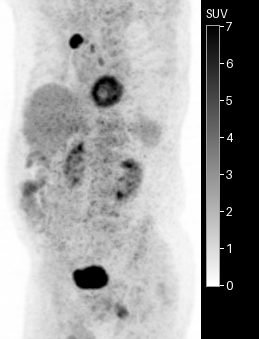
FDG PET of the trunk, maximum intensity projection, seen from 45° left of the front (left anterior oblique), from the shoulders to the upper thighs; darker means more uptake.
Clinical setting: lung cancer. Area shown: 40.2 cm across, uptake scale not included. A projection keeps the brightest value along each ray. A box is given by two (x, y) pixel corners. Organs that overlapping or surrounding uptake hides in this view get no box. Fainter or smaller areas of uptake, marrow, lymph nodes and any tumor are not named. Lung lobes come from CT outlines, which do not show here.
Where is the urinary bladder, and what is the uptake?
At (70, 263)-(110, 290); peak above SUV 7, the top of the scale.
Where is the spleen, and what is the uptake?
At (119, 103)-(162, 150); projected value about SUV 2.2.
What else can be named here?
Left kidney: (102, 155)-(145, 206); peak above SUV 7, the top of the scale
Heart: (67, 67)-(125, 113); peak above SUV 7, the top of the scale
Right kidney: (56, 136)-(90, 191); peak above SUV 7, the top of the scale
A focus of increased uptake lies in the right lung field, in or next to the right upper lobe, at (68, 33)-(87, 49); peak above SUV 7, the top of the scale. Focal uptake in the chest, near the midline, at (89, 43)-(95, 53): peak SUV 5.0 in this picture. Focal uptake in the chest, near the midline, at (97, 56)-(104, 66): peak SUV 4.4 in this picture.
Further increased uptake at (23, 182)-(37, 197) and (116, 305)-(128, 318) (brightest of these: peak SUV 5.5 in this picture) lies outside the named organs, though on this projection it may overlap them.